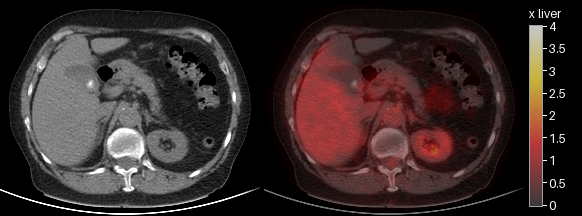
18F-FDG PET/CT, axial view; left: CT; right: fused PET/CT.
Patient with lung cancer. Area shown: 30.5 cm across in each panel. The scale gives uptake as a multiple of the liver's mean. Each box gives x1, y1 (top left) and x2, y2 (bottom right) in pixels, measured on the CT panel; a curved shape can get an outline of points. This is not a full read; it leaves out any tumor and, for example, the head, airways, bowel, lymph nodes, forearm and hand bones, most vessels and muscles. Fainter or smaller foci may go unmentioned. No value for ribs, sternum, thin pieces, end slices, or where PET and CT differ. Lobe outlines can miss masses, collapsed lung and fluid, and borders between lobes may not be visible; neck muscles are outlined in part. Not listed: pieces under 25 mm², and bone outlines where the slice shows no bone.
Abdomen.
Left adrenal gland at x1=145 y1=113 x2=159 y2=123. Right adrenal gland at x1=97 y1=116 x2=109 y2=140. Gallbladder, x1=65 y1=65 x2=93 y2=81, mean uptake 0.4 times the liver's. Left kidney x1=147 y1=129 x2=186 y2=161: mean uptake 1.1 times the liver's. The liver is at x1=32 y1=34 x2=99 y2=164 and x1=91 y1=37 x2=128 y2=54, mean uptake on this slice 1.0 times the whole liver's mean. The pancreas is at outline 140,74 148,75 153,80 159,97 159,113 163,117 154,113 150,98 133,83 133,79, mean uptake 0.5 times the liver's. Stomach x1=109 y1=59 x2=144 y2=79: mean uptake 0.4 times the liver's. Aorta x1=118 y1=105 x2=140 y2=126: mean uptake 0.9 times the liver's. Inferior vena cava at x1=97 y1=102 x2=113 y2=117. Portal and splenic vein at x1=108 y1=86 x2=121 y2=96. Left deep back muscles, x1=133 y1=173 x2=183 y2=193, mean uptake 0.3 times the liver's. Right deep back muscles x1=66 y1=174 x2=123 y2=192: mean uptake 0.4 times the liver's. Vertebrae (parts of two levels): x1=108 y1=129 x2=134 y2=145 and x1=113 y1=141 x2=143 y2=158 and x1=116 y1=168 x2=136 y2=190. Right ribs: x1=37 y1=64 x2=42 y2=70 and x1=28 y1=84 x2=31 y2=94 and x1=25 y1=117 x2=29 y2=128 and x1=41 y1=153 x2=49 y2=162 and x1=88 y1=169 x2=102 y2=174. Left ribs at x1=222 y1=64 x2=228 y2=73 and x1=232 y1=92 x2=235 y2=101 and x1=225 y1=133 x2=230 y2=145 and x1=144 y1=161 x2=154 y2=169 and x1=190 y1=170 x2=200 y2=176.